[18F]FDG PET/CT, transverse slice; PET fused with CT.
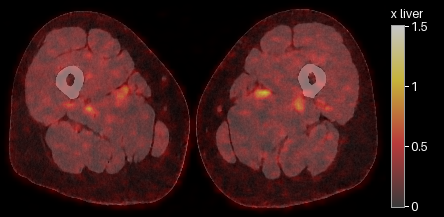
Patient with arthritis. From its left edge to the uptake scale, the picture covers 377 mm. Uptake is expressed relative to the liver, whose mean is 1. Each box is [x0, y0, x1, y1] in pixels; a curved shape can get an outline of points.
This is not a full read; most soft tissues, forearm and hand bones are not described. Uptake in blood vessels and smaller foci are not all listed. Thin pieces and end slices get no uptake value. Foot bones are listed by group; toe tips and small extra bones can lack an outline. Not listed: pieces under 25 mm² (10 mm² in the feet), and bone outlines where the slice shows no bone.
Thighs.
The left femur is at [297, 62, 326, 96], mean uptake 0.2 times the liver's. The right femur is at [55, 63, 83, 98], mean uptake 0.2 times the liver's.